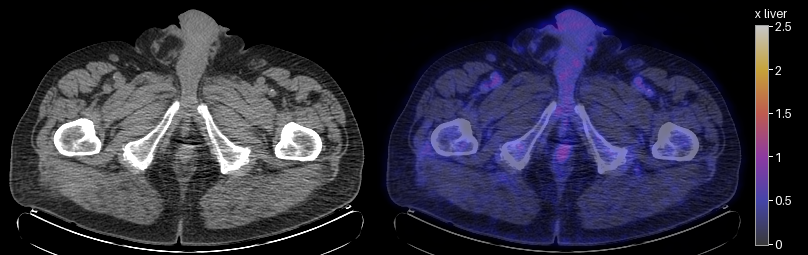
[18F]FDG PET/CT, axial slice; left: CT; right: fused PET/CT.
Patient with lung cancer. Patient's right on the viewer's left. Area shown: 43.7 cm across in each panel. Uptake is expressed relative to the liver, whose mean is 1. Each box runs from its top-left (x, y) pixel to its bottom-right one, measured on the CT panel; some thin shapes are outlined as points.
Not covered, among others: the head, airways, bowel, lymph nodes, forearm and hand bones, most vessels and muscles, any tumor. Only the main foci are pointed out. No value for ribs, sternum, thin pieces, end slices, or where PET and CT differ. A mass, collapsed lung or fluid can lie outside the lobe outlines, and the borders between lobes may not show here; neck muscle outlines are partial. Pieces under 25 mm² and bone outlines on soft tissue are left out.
The slice passes through the pelvis.
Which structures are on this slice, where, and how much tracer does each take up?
Left gluteus maximus (202, 167) to (324, 227): mean uptake 0.2 times the liver's. Right gluteus maximus (44, 160) to (160, 222): mean uptake 0.2 times the liver's. The left iliopsoas is at (279, 110) to (291, 123). Right iliopsoas at (86, 106) to (97, 119). Left inferior pubic (ischiopubic) ramus and ischium, outline (200, 105) (206, 107) (214, 125) (231, 143) (249, 150) (247, 161) (237, 169) (224, 173) (221, 171) (205, 120) (198, 111), mean uptake 0.4 times the liver's. The right inferior pubic (ischiopubic) ramus and ischium are at outline (174, 103) (178, 104) (177, 109) (157, 141) (150, 162) (141, 170) (124, 156) (124, 148) (128, 143) (137, 141) (152, 131), mean uptake 0.4 times the liver's. Left femur (275, 122) to (321, 160): mean uptake 0.3 times the liver's. The right femur is at (54, 118) to (100, 155), mean uptake 0.4 times the liver's.